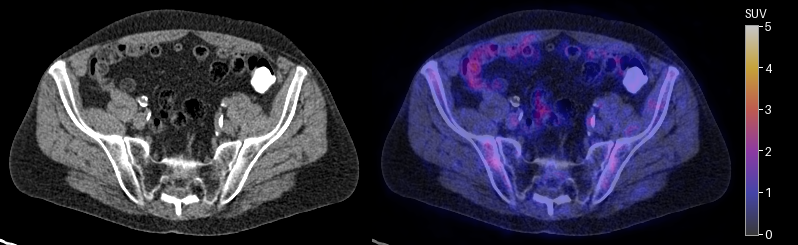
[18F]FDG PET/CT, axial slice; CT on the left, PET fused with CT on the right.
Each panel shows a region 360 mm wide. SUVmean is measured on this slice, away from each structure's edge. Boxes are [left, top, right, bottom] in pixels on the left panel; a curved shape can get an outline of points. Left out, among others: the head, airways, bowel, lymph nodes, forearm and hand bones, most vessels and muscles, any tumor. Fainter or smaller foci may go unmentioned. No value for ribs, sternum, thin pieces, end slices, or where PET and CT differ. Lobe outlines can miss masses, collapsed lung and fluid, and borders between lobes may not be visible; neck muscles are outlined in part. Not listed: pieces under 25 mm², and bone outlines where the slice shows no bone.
Pelvic level.
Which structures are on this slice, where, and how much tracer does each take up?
Left iliac artery: [222, 98, 229, 106]. The right iliac artery is at [137, 96, 147, 106]. The left iliac vein is at [222, 119, 235, 132]. Right iliac vein: [133, 113, 146, 127]. Left deep back muscles at [187, 204, 207, 217]. The right deep back muscles are at [147, 199, 173, 217], SUVmean about 0.8. The left gluteus maximus is at [231, 175, 293, 214], SUVmean about 0.7. Right gluteus maximus [65, 172, 129, 209]: SUVmean about 0.5. Left gluteus medius, outline 313,95 318,95 323,102 324,143 321,152 250,183 248,178 254,165 304,129, SUVmean about 0.6. The right gluteus medius is at [37, 98, 112, 178], SUVmean about 0.6. Left gluteus minimus, outline 305,81 310,85 310,98 303,123 292,137 271,147 290,124, SUVmean about 0.7. Right gluteus minimus: outline 51,82 65,114 85,137 71,134 60,123 51,100. The left iliopsoas is at [227, 76, 292, 135], SUVmean about 0.9. Right iliopsoas, [74, 90, 135, 132], SUVmean about 0.7. The left ilium is at outline 297,67 303,67 306,75 299,87 289,124 259,153 239,191 226,203 220,203 223,187 239,155 240,144 276,126, SUVmean about 1.1. Right ilium outline 57,61 64,62 82,120 105,135 126,139 122,141 138,185 133,192 138,201 123,191 102,145 83,132 68,114 59,87 50,74 51,65: SUVmean about 1.3. The sacrum is at [125, 138, 239, 215], SUVmean about 0.7.